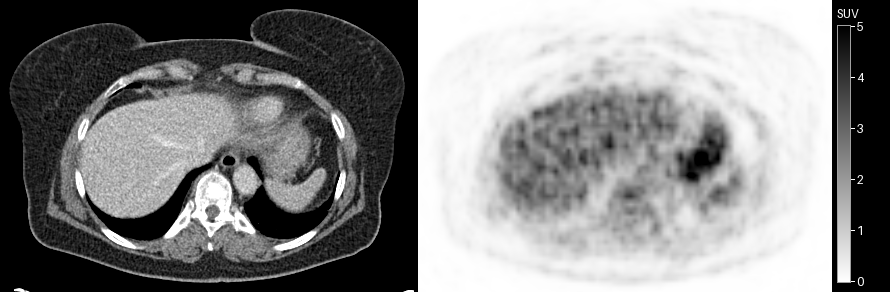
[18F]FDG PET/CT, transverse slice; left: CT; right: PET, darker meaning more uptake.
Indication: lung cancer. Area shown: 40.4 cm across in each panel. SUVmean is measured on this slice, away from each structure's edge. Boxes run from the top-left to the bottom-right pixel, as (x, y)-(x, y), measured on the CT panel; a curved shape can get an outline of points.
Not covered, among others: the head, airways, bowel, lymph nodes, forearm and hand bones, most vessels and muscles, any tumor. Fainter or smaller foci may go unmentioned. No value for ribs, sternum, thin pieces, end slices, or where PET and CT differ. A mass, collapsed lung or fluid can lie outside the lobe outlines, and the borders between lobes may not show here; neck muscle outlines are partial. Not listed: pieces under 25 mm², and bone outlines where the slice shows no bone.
Level of the lung bases and upper abdomen.
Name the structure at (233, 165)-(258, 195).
Aorta, SUVmean 1.8, below the liver.
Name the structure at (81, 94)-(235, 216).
Liver, SUVmean 2.7.
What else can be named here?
Right deep back muscles: (165, 225)-(206, 256); SUVmean 1.0
Left lower lobe: (244, 187)-(332, 238) and (249, 157)-(261, 176); SUVmean 0.9, well below the liver
Spleen: (267, 168)-(325, 210); SUVmean 2.4, similar to the liver
Left ribs: (332, 114)-(343, 139) and (334, 171)-(345, 200) and (232, 208)-(254, 233) and (275, 231)-(316, 250)
Right ventricle: (244, 96)-(283, 121)
Vertebrae (parts of two levels): (193, 173)-(232, 219) and (199, 219)-(223, 235); SUVmean 2.5
Right middle lobe: (128, 83)-(138, 86)
Inferior vena cava: (185, 148)-(212, 167); SUVmean 2.1, below the liver
Right lower lobe: outline (202, 167) (189, 182) (171, 226) (154, 238) (121, 235) (110, 229) (93, 209) (92, 205) (116, 219) (149, 216) (172, 198) (187, 174); SUVmean 1.0, well below the liver
Stomach: (265, 127)-(309, 179); SUVmean 4.7, above the liver
Left deep back muscles: (215, 227)-(261, 256); SUVmean 1.2
Right ribs: (105, 79)-(123, 96) and (78, 120)-(87, 141) and (76, 171)-(84, 196) and outline (191, 202) (194, 206) (185, 225) (172, 235) (164, 237) and (104, 229)-(138, 248)